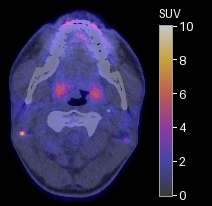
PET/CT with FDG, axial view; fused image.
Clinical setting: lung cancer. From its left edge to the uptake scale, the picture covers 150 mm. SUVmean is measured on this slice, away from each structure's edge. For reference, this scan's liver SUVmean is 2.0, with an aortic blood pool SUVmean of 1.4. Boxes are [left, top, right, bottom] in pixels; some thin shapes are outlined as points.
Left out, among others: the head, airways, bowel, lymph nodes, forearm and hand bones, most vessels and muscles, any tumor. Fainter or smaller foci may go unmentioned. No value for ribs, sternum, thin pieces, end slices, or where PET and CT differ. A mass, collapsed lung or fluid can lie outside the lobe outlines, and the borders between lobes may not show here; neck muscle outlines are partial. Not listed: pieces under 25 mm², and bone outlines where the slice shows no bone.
Level of the upper cervical spine.
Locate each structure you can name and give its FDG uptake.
Outlined structures:
- Cervical vertebra: [49, 110, 99, 133]; SUVmean 1.4
There is a focus of increased uptake at the level of the upper neck, far right of the midline (peak above SUV 10, the top of the scale), at [19, 129, 27, 136]. There is a focus of increased uptake at the level of the upper neck, left of the midline, in front of the spine (peak SUV 5.8 in this picture), at [88, 83, 103, 101]. A focus of increased uptake lies at the level of the upper neck, right of the midline, in front of the spine, at [54, 81, 69, 98]; peak SUV 5.6 in this picture. A focus of increased uptake lies at the level of the upper neck, over 4 cm in front of the spine, near the midline, at [61, 19, 104, 40]; peak SUV 4.4 in this picture. There is a focus of increased uptake at the level of the upper neck, over 4 cm in front of the spine, near the midline (peak SUV 3.2 in this picture), at [76, 31, 88, 43].